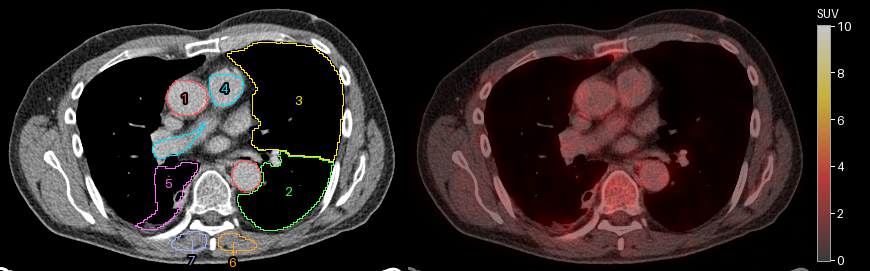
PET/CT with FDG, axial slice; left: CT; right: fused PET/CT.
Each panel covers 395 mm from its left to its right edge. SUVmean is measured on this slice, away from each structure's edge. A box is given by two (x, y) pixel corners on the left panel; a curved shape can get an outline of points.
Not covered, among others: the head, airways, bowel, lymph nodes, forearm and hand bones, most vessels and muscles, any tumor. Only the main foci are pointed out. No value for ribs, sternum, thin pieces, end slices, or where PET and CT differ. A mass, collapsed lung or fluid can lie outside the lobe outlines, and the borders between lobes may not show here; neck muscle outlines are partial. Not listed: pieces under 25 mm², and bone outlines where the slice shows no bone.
Thoracic level.
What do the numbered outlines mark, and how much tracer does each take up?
1: aorta, SUVmean 1.7
2: left lower lobe, SUVmean 0.5
3: left upper lobe, SUVmean 0.3
4: pulmonary artery, SUVmean 1.5
5: right lower lobe, SUVmean 0.9
6: left deep back muscles, SUVmean 1.0
7: right deep back muscles, SUVmean 1.0
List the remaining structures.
Right upper lobe: (77, 56)-(203, 224); SUVmean 0.4
Left atrium: (209, 139)-(219, 147)
Right ventricular outflow tract at its junction with the pulmonary artery: (215, 70)-(240, 76)
Left scapula: (337, 158)-(364, 204)
Right scapula: outline (48, 151) (54, 154) (65, 174) (74, 203) (87, 212) (93, 222) (87, 220) (69, 200) (63, 175) (44, 158)
Sternum: (186, 39)-(220, 55)
Vertebrae (parts of two levels): (192, 171)-(230, 215) and (191, 222)-(233, 233) and (211, 237)-(214, 249); SUVmean 2.7
Right ribs: (101, 51)-(130, 70) and (72, 83)-(82, 99) and (66, 110)-(74, 122) and (74, 136)-(82, 156) and (86, 177)-(106, 217) and outline (188, 210) (191, 213) (190, 219) (181, 230) (165, 240) (153, 241) (148, 239) (170, 231) (183, 220)
Left ribs: (277, 33)-(295, 41) and (312, 40)-(330, 53) and (340, 66)-(350, 84) and (342, 111)-(351, 136) and (320, 163)-(339, 213)